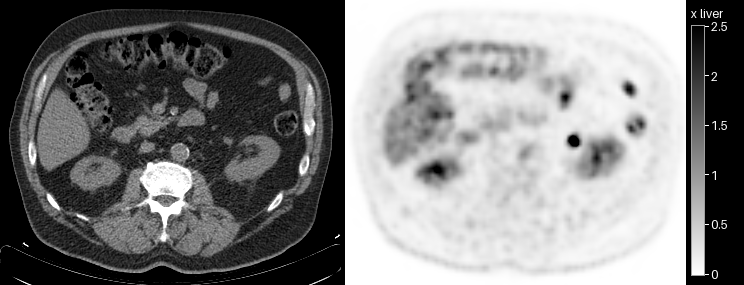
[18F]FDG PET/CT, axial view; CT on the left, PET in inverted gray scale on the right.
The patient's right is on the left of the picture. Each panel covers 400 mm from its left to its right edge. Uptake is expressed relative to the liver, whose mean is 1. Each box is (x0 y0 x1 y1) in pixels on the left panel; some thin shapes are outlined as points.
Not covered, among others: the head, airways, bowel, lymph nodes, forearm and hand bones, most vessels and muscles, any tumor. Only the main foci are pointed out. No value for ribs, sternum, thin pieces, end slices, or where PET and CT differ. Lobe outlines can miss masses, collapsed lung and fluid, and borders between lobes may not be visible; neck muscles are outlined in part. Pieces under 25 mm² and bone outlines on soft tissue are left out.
Abdominal level.
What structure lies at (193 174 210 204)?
Left psoas muscle, about 0.3 x liver.
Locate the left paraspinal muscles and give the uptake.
At (170 214 234 253); about 0.3 x liver.
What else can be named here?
Right psoas muscle: (124 170 139 200); about 0.2 x liver
Right paraspinal muscles: (97 212 159 251); about 0.3 x liver
Right ribs: (29 143 35 163) and (47 194 58 208) and (77 215 86 220)
IVC: (139 141 154 152)
Left kidney: (225 135 279 181); about 1.2 x liver
Left ribs: (300 156 308 173) and (269 193 281 210)
Pancreas: (133 107 165 134); about 0.8 x liver
Right kidney: (70 156 120 189); about 1.3 x liver
Liver: (37 88 89 170); mean uptake on this slice 1.1 times the whole liver's mean
Vertebra: (142 162 190 197) and outline 148,199 165,208 180,200 187,205 182,206 177,213 169,214 164,227 159,212 153,211 148,203 140,205; about 0.5 x liver
Aorta: (170 143 188 160); about 0.9 x liver
Increased uptake in or close to the left kidney lies at (249 153 253 161); up to 2.4 x liver. On PET there is increased uptake at (82 164 98 175), in or next to the right kidney (peak above the display maximum of 2.5 x liver).
Further areas of uptake in the abdomen or pelvis: (223 135 233 146), (281 85 287 93) and (217 94 223 100); highest among them: peak above the display maximum of 2.5 x liver.